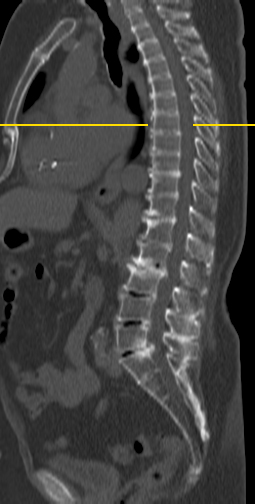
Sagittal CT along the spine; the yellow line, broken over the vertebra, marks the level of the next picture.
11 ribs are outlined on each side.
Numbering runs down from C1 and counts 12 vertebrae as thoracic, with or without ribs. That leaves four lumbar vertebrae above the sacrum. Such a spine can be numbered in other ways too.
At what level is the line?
The slice is at T7.
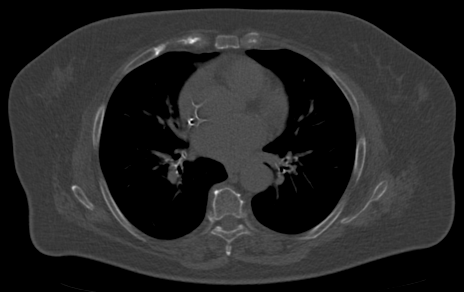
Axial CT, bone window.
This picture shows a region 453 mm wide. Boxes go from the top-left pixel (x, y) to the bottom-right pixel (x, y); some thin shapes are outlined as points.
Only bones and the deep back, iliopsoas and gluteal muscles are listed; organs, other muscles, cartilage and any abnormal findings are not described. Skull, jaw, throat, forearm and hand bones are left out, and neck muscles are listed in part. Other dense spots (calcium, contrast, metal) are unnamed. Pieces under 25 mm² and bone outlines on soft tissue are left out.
Part of T6 at (225, 245) to (231, 254). T7: (212, 188) to (243, 219) and (210, 225) to (254, 242). Left rib 5: (328, 69) to (359, 114). Left rib 6: (354, 138) to (365, 182). The left rib 7 is at outline (341, 204) (342, 208) (339, 214) (327, 228) (310, 239) (298, 239) (305, 237) (307, 232) (322, 223). Left rib 8: (245, 215) to (256, 230). Right rib 5: (124, 49) to (156, 72). The right rib 6 is at (94, 106) to (103, 148). The right rib 7 is at outline (101, 180) (105, 183) (109, 196) (122, 216) (145, 240) (130, 233) (112, 213) (101, 191). The right rib 8 is at (202, 214) to (213, 233). Sternum at (215, 36) to (240, 48). Left scapula at outline (382, 181) (386, 182) (385, 191) (377, 199) (372, 200) (354, 218) (343, 222) (344, 218) (354, 215) (366, 204) (375, 187). Right scapula: (72, 186) to (92, 208). Left paraspinal muscles at (235, 237) to (274, 254). Right paraspinal muscles at (186, 238) to (223, 257).